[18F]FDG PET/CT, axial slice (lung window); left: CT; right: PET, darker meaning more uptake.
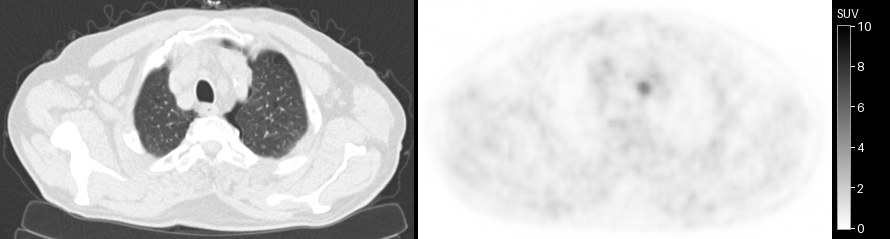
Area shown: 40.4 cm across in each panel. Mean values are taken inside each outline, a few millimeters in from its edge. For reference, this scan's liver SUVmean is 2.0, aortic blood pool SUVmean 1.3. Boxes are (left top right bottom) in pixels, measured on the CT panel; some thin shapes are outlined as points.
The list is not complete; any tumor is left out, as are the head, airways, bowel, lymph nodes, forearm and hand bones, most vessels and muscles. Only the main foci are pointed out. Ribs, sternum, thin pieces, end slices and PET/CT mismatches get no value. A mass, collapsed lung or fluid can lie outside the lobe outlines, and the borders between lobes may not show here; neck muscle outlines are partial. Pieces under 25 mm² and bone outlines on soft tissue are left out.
Chest.
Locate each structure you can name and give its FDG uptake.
| Structure | Location | Uptake |
|---|---|---|
| left upper lobe | (225 50 308 158) | SUVmean about 0.6, well below the liver |
| right upper lobe | (133 64 197 156) | SUVmean about 0.4, well below the liver |
| left deep back muscles | (216 164 251 193) | SUVmean about 0.9 |
| right deep back muscles | (173 164 206 192) | SUVmean about 0.9 |
| left scapula | outline 349,143 362,146 365,151 351,156 345,167 319,192 317,201 327,207 326,210 315,212 306,202 291,198 275,205 267,203 266,198 273,194 298,198 315,192 341,167 | - |
| right scapula | outline 65,122 75,126 91,159 126,180 101,172 92,173 87,181 86,204 76,201 79,189 71,171 71,153 51,142 56,128 | SUVmean about 1.0 |
| sternum | (187 18 243 41) | - |
| vertebrae (parts of two levels) | (192 116 231 140) and (218 144 248 167) and (192 145 203 156) and (176 153 195 170) | SUVmean about 1.4 |
| right ribs | (142 42 168 78) and (125 131 141 152) and outline 188,134 192,136 193,143 178,155 174,165 169,169 153,169 153,165 162,157 181,146 | - |
| left ribs | (307 93 320 130) and (230 132 255 163) and (275 157 305 173) | - |
A focus of increased uptake lies in the chest, near the midline, at (219 81 232 95); peak SUV 4.9 in this picture.